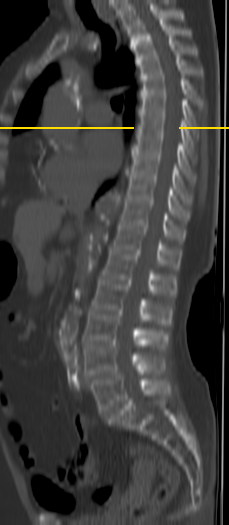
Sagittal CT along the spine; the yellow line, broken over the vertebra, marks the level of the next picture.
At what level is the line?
The line crosses the T7 vertebral body.
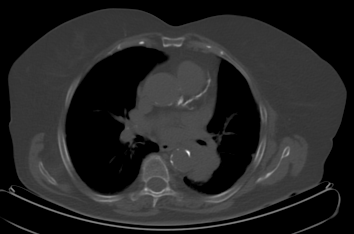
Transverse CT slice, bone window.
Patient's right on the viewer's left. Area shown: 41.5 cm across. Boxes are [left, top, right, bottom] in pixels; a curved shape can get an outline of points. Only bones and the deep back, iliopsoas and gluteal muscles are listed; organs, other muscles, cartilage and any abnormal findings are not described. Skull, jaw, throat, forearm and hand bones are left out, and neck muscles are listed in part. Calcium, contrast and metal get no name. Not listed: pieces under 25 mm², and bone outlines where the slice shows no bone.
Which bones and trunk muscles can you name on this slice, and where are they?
Structures:
- Part of T6: [153, 198, 157, 205]
- T7 vertebra: [142, 156, 169, 183] and [130, 186, 181, 200]
- Left 4th rib: [221, 52, 249, 80]
- Left 5th rib: [260, 105, 266, 123]
- Left 6th rib: [254, 140, 265, 166]
- Left 7th rib: outline 235,186 237,186 238,189 221,201 209,202 204,200 207,197 216,196 226,192
- Right 4th rib: [109, 46, 119, 54]
- Right 5th rib: [65, 77, 78, 106]
- Right 6th rib: [58, 133, 71, 175]
- Right 7th rib: [94, 194, 121, 201]
- Sternum: [161, 37, 184, 46]
- Left scapula: [258, 147, 289, 181]
- Right scapula: [39, 163, 54, 183]
- Left deep back muscles: [159, 198, 194, 209]
- Right deep back muscles: [121, 197, 150, 210]